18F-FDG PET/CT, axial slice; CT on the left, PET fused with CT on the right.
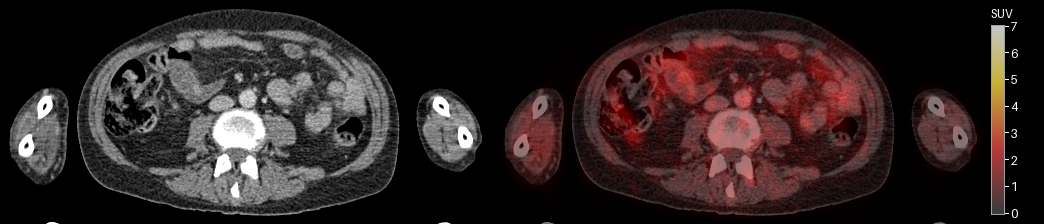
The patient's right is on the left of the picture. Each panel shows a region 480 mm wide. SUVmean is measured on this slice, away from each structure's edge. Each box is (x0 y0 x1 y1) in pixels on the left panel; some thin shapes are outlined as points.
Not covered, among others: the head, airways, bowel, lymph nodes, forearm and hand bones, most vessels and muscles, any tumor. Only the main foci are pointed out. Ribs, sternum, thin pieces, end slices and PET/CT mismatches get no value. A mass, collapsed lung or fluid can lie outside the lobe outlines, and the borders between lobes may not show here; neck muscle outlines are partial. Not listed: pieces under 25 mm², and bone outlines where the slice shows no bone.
The slice passes through the abdomen.
[{"structure": "aorta", "location": "(238 89 255 106)", "uptake": "mean SUV 2.0"}, {"structure": "IVC", "location": "(209 95 232 111)", "uptake": "mean SUV 1.4"}, {"structure": "left paraspinal muscles", "location": "(244 167 300 203)", "uptake": "mean SUV 0.9"}, {"structure": "right paraspinal muscles", "location": "(170 167 229 201)", "uptake": "mean SUV 0.7"}, {"structure": "left psoas muscle", "location": "(266 115 294 148)", "uptake": "mean SUV 1.1"}, {"structure": "right psoas muscle", "location": "(187 116 211 151)", "uptake": "mean SUV 0.9"}, {"structure": "vertebrae (parts of two levels)", "location": "(213 110 265 148) and (213 153 228 175) and (247 156 257 178) and (221 161 229 171) and (241 162 251 175) and (232 184 237 195)"}]